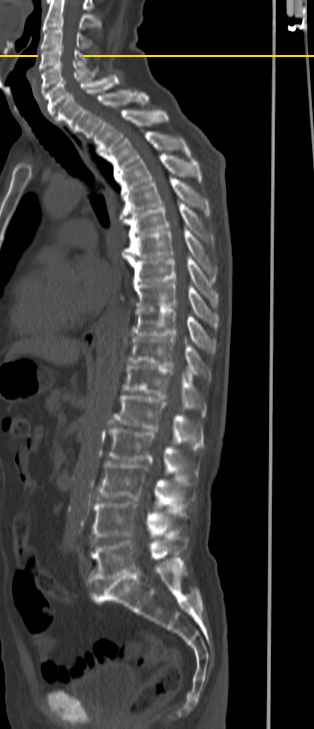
Sagittal CT along the spine; the yellow line, broken over the vertebra, marks the level of the next picture.
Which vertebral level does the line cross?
Level: C4.
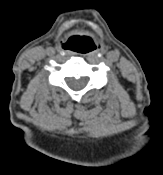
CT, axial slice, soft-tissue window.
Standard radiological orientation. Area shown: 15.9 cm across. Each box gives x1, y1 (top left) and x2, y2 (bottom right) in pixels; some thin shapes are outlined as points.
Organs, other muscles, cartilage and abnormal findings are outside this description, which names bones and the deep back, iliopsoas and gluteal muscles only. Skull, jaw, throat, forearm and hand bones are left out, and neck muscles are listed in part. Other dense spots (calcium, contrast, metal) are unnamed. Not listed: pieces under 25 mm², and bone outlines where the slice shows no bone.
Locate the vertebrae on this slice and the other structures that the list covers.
C4 vertebra: x1=45 y1=57 x2=109 y2=100